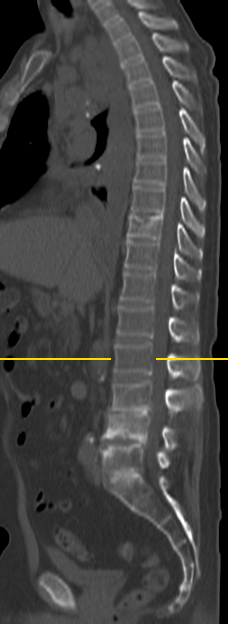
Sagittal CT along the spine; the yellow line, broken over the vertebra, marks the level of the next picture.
The slice is at L2.
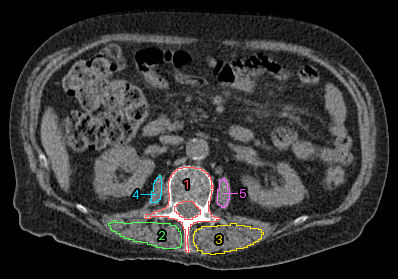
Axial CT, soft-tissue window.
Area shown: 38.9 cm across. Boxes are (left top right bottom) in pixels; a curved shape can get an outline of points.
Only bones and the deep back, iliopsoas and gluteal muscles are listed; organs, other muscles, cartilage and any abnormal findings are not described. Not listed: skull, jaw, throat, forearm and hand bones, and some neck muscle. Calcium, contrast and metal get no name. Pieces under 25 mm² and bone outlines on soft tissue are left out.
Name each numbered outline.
1: L2 vertebra
2: right deep back muscles
3: left deep back muscles
4: right psoas
5: left psoas
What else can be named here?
Left 12th rib: (296 215 307 222)
Right 11th rib: (40 154 46 164)
Right 12th rib: (77 205 84 210)